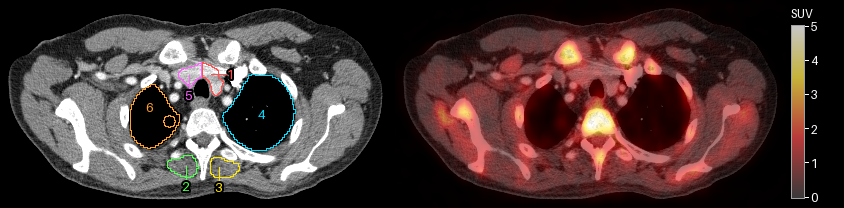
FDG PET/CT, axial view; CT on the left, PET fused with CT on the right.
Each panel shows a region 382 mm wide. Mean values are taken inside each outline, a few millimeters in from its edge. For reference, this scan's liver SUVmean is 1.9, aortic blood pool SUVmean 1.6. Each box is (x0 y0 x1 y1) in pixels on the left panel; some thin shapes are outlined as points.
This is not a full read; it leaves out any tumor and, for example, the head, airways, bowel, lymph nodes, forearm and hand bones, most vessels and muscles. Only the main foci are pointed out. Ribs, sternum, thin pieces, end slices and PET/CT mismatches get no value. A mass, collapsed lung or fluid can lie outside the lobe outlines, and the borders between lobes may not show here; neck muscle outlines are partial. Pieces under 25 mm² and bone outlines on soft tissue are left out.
Thoracic level.
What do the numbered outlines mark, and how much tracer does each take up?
1: left thyroid lobe, SUVmean about 0.9, below the liver
2: right deep back muscles, SUVmean about 0.8
3: left deep back muscles, SUVmean about 1.0
4: left upper lobe, SUVmean about 0.5, well below the liver
5: right thyroid lobe, SUVmean about 1.2, below the liver
6: right upper lobe, SUVmean about 0.5, well below the liver
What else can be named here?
Left clavicle: (216 42 239 64)
Right clavicle: (159 41 186 63)
Left scapula: outline 340,104 344,107 343,111 330,119 327,135 309,158 315,168 311,171 295,171 282,178 281,173 286,166 299,163 308,156 326,131 329,107
Right scapula: outline 68,98 79,109 91,141 124,159 133,169 132,178 115,157 103,150 91,153 86,171 74,167 81,160 82,151 72,124 56,113 60,103; SUVmean about 2.2
Vertebrae (parts of two levels): (187 109 219 134) and (208 135 219 147) and (187 138 196 147) and (188 146 210 179) and (220 148 236 160) and (171 151 182 157)
Right ribs: (140 75 155 86) and (120 104 127 125) and (123 143 139 156)
Left ribs: (250 58 266 73) and (280 72 296 96) and (291 118 301 142) and outline 221,130 237,145 254,154 273,155 275,159 269,162 257,162 238,156 220,137
Focal uptake in the spine, at (191 111 215 130): peak over SUV 5, where the scale ends. Focal uptake in the right clavicle, at (172 49 177 58): peak SUV 4.3 in this picture. There is a focus of increased uptake in the chest, near the midline, next to the spine (peak SUV 3.3 in this picture), at (197 132 210 134). There is a focus of increased uptake in the chest, near the midline, next to the spine (peak SUV 3.2 in this picture), at (193 103 207 111). At the edge of a vertebra, degenerative change or muscle can take up FDG; infection, inflammation or a tumor can look the same.